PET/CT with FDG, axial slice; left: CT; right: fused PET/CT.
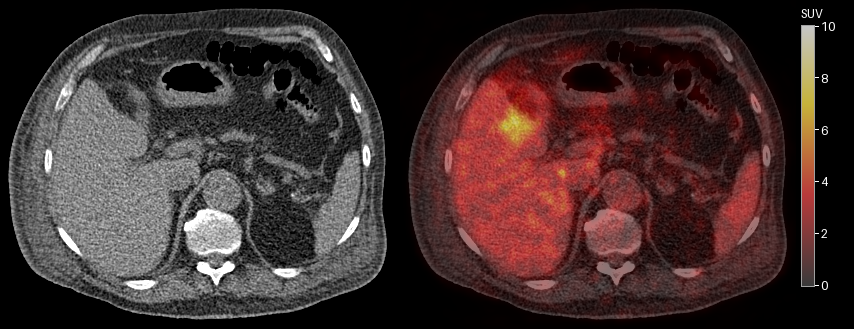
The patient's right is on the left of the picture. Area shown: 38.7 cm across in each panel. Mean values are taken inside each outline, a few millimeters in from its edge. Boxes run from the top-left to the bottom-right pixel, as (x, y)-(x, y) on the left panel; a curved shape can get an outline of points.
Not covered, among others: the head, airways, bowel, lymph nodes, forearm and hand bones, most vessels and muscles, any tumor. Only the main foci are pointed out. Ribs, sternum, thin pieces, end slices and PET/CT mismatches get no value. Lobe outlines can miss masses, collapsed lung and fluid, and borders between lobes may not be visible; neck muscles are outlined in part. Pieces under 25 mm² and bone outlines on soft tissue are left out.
Abdominal level.
Anatomy and uptake:
- Left adrenal gland: (256, 178)-(273, 194)
- Right adrenal gland: (171, 198)-(173, 211)
- Liver: (53, 78)-(200, 274) and (128, 86)-(146, 103) and (137, 112)-(146, 119); SUVmean 3.1 outside the foci
- Pancreas: (221, 129)-(255, 143)
- Spleen: (313, 152)-(360, 253); SUVmean 2.6, below the liver
- Stomach: (156, 60)-(232, 106); SUVmean 0.8, well below the liver
- Aorta: (202, 173)-(241, 209); SUVmean 1.9, below the liver
- Inferior vena cava: (167, 167)-(190, 189); SUVmean 2.5, below the liver
- Portal and splenic vein: (165, 140)-(193, 157) and outline (265, 155) (292, 161) (306, 169) (309, 176) (307, 177) (295, 169) (270, 162) (265, 159); SUVmean 2.1, below the liver
- Left deep back muscles: (222, 270)-(283, 297); SUVmean 0.7
- Right deep back muscles: (153, 274)-(210, 299); SUVmean 0.7
- Vertebrae (parts of two levels): (185, 209)-(232, 229) and (221, 250)-(229, 253) and (197, 264)-(233, 285)
- Right ribs: (56, 89)-(70, 108) and (45, 149)-(50, 169) and (57, 227)-(78, 253) and (125, 281)-(154, 288)
- Left ribs: (350, 93)-(360, 111) and (364, 144)-(369, 165) and (339, 217)-(358, 242) and (274, 268)-(300, 276)
A focus of increased uptake lies in the liver, at (97, 106)-(138, 145); peak SUV 7.8 in this picture. A focus of increased uptake lies in the liver, at (158, 169)-(165, 177); peak SUV 6.4 in this picture.